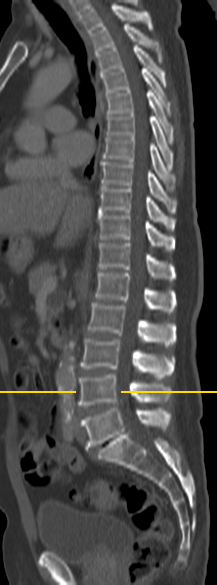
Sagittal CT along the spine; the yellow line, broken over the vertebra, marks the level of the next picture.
The slice is at L4.
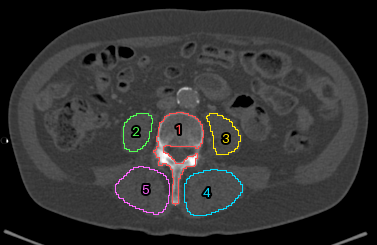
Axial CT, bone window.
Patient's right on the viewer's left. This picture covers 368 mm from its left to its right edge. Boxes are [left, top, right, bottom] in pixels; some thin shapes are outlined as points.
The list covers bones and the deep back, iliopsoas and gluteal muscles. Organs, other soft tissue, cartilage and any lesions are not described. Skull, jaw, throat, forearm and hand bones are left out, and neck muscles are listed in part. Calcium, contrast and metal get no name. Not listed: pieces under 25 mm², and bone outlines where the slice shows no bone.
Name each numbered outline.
1: L4 vertebra
2: right psoas
3: left psoas
4: left deep back muscles
5: right deep back muscles